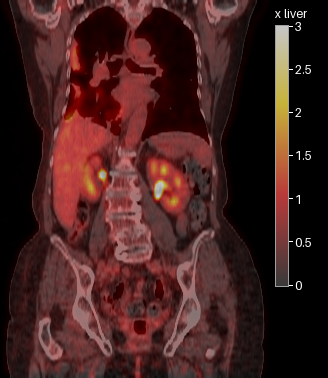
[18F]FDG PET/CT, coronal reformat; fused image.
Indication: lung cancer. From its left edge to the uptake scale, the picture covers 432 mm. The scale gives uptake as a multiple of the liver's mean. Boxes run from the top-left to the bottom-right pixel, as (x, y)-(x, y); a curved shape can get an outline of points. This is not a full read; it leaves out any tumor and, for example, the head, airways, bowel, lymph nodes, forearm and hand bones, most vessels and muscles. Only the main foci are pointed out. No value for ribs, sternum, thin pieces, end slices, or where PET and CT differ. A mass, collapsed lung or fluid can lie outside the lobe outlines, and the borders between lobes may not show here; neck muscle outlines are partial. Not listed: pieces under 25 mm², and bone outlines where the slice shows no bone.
The plane lies in the middle of the trunk.
[{"structure": "right adrenal", "location": "(103, 144)-(111, 155)"}, {"structure": "left kidney", "location": "(147, 159)-(190, 211)", "uptake": "about 1.2 x liver"}, {"structure": "right kidney", "location": "(80, 166)-(100, 199)", "uptake": "about 1.4 x liver"}, {"structure": "liver", "location": "(52, 122)-(111, 230)", "uptake": "here 1.1 times the whole liver's mean"}, {"structure": "lower lobe of the left lung", "location": "(143, 78)-(205, 136)", "uptake": "about 0.2 x liver"}, {"structure": "upper lobe of the left lung", "location": "(137, 9)-(197, 83) and (157, 78)-(162, 83)", "uptake": "about 0.2 x liver"}, {"structure": "spleen", "location": "(148, 131)-(210, 165)", "uptake": "about 0.6 x liver"}, {"structure": "left atrium", "location": "(116, 81)-(145, 105)", "uptake": "about 0.7 x liver"}, {"structure": "aorta", "location": "(125, 106)-(146, 149) and (131, 37)-(150, 55)", "uptake": "about 0.7 x liver"}, {"structure": "left iliac artery", "location": "(167, 269)-(172, 274)"}, {"structure": "right iliac artery", "location": "(98, 262)-(101, 271)"}, {"structure": "right iliac vein", "location": "(101, 259)-(114, 280)"}, {"structure": "pulmonary artery", "location": "(139, 59)-(154, 68)", "uptake": "about 0.6 x liver"}, {"structure": "left gluteus maximus", "location": "(221, 297)-(233, 321) and (207, 369)-(215, 377)"}, {"structure": "left gluteus medius", "location": "(198, 241)-(225, 302)", "uptake": "about 0.3 x liver"}, {"structure": "right gluteus medius", "location": "(40, 247)-(68, 315)", "uptake": "about 0.3 x liver"}, {"structure": "left gluteus minimus", "location": "(199, 294)-(205, 302)"}, {"structure": "right gluteus minimus", "location": "(67, 275)-(75, 308)"}, {"structure": "left psoas muscle", "location": "(140, 181)-(174, 249)", "uptake": "about 0.3 x liver"}, {"structure": "left iliacus muscle", "location": "(180, 247)-(190, 258)"}, {"structure": "right iliopsoas muscle", "location": "outline (101, 203) (104, 206) (105, 243) (98, 255) (92, 259) (91, 265) (81, 265) (77, 258) (73, 258) (70, 250) (80, 250) (81, 253) (86, 253) (87, 256) (90, 255) (90, 234)", "uptake": "about 0.3 x liver"}, {"structure": "left iliac bone, acetabulum and ischium", "location": "outline (202, 231) (213, 231) (213, 236) (209, 236) (208, 240) (203, 241) (199, 247) (195, 262) (193, 283) (194, 293) (199, 303) (199, 318) (196, 324) (183, 334) (182, 340) (177, 344) (172, 355) (164, 355) (165, 344) (171, 340) (178, 312) (183, 302) (183, 291) (177, 277) (177, 269) (183, 265) (183, 262) (191, 261) (195, 241)", "uptake": "about 0.3 x liver"}, {"structure": "right iliac bone, acetabulum and ischium", "location": "outline (53, 234) (59, 237) (59, 240) (64, 244) (70, 255) (77, 262) (80, 262) (81, 266) (87, 266) (88, 269) (91, 269) (93, 280) (89, 299) (97, 316) (102, 336) (110, 344) (111, 352) (109, 355) (105, 355) (102, 352) (94, 337) (90, 336) (85, 328) (81, 327) (74, 318) (72, 309) (77, 293) (76, 275) (68, 259) (62, 255) (61, 250) (54, 243) (51, 243) (50, 237)", "uptake": "about 0.4 x liver"}, {"structure": "sacrum", "location": "(117, 247)-(151, 261)", "uptake": "about 0.5 x liver"}, {"structure": "right clavicle", "location": "(76, 0)-(82, 2)"}, {"structure": "left femur", "location": "(207, 350)-(214, 358)"}, {"structure": "right femur", "location": "(38, 319)-(61, 358)", "uptake": "about 0.5 x liver"}, {"structure": "left humerus", "location": "(209, 0)-(237, 15)", "uptake": "about 0.2 x liver"}, {"structure": "right humerus", "location": "(29, 0)-(56, 18)", "uptake": "about 0.2 x liver"}, {"structure": "left scapula", "location": "(205, 0)-(220, 24)", "uptake": "about 0.4 x liver"}, {"structure": "right scapula", "location": "(45, 6)-(60, 27) and (67, 0)-(74, 8)", "uptake": "about 0.4 x liver"}, {"structure": "vertebrae (parts of 7 levels)", "location": "(112, 0)-(153, 15) and (126, 16)-(141, 27) and (116, 159)-(133, 171) and (109, 175)-(136, 190) and (106, 194)-(136, 211) and (108, 212)-(140, 236) and (116, 228)-(150, 252)", "uptake": "about 0.6 x liver"}, {"structure": "right ribs", "location": "(103, 0)-(112, 5) and (80, 12)-(88, 21) and (70, 25)-(75, 33) and (67, 37)-(70, 46) and (66, 50)-(68, 61) and (67, 69)-(69, 77) and (66, 87)-(69, 96) and (62, 106)-(66, 115) and (54, 128)-(57, 140) and (50, 156)-(52, 165) and (48, 187)-(50, 193)"}, {"structure": "left ribs", "location": "(153, 0)-(166, 8) and (183, 22)-(189, 27) and (194, 34)-(197, 40) and (197, 47)-(199, 55) and (197, 59)-(200, 68) and (197, 75)-(201, 83) and (197, 91)-(200, 99) and (201, 109)-(204, 118) and (208, 134)-(211, 146) and (213, 169)-(215, 174)"}]
Increased uptake in or close to the left kidney lies at (154, 181)-(165, 199) and (162, 169)-(164, 171); highest among them: peak above the display maximum of 3 x liver. On PET there is increased uptake at (99, 169)-(105, 180), in or next to the right kidney (peak above the display maximum of 3 x liver).
Focal uptake in the chest, right of the midline, at (73, 50)-(76, 55): up to 1.4 x liver. A focus of increased uptake lies in the chest, right of the midline, at (74, 66)-(76, 68); up to 1.4 x liver.